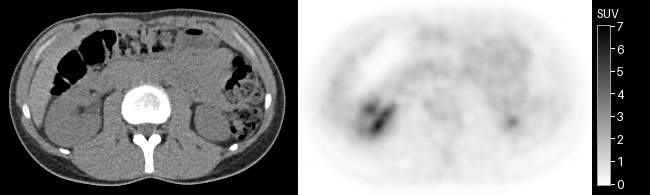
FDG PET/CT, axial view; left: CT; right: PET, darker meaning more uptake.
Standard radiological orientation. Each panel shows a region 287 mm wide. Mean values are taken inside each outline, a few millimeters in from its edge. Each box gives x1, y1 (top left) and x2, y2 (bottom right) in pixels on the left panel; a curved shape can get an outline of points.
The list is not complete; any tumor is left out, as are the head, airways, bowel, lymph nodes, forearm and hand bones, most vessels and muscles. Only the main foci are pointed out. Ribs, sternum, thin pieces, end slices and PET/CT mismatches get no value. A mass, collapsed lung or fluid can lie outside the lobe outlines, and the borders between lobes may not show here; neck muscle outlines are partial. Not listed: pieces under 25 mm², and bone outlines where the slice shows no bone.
Abdomen.
The left kidney is at x1=194 y1=107 x2=227 y2=139, SUVmean 2.0. Right kidney x1=45 y1=90 x2=100 y2=142: SUVmean 2.6. The liver is at outline 74,33 84,33 84,36 56,63 49,99 41,122 36,123 28,100 34,73 48,53 66,43, SUVmean 1.4. The stomach is at x1=178 y1=29 x2=210 y2=49, SUVmean 1.3. Aorta at x1=147 y1=69 x2=161 y2=82. Inferior vena cava: x1=121 y1=77 x2=135 y2=85. Left deep back muscles, x1=156 y1=140 x2=215 y2=176, SUVmean 0.5. Right deep back muscles, x1=76 y1=141 x2=143 y2=176, SUVmean 0.5. The left psoas is at x1=173 y1=90 x2=189 y2=129, SUVmean 0.8. Right psoas x1=104 y1=95 x2=121 y2=131: SUVmean 0.8. Vertebra at x1=122 y1=87 x2=169 y2=123 and x1=133 y1=135 x2=160 y2=171. Right rib at x1=24 y1=104 x2=29 y2=116. Left rib: x1=265 y1=95 x2=270 y2=106.
On PET there is increased uptake at x1=68 y1=105 x2=76 y2=113 and x1=72 y1=109 x2=92 y2=133, in or next to the right kidney (highest among them: peak SUV 6.5 in this picture).